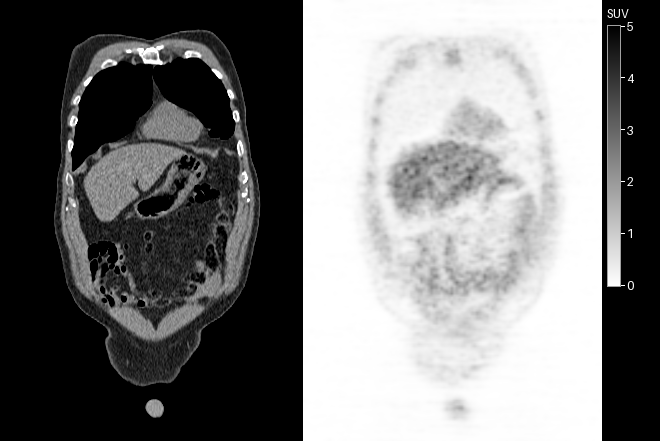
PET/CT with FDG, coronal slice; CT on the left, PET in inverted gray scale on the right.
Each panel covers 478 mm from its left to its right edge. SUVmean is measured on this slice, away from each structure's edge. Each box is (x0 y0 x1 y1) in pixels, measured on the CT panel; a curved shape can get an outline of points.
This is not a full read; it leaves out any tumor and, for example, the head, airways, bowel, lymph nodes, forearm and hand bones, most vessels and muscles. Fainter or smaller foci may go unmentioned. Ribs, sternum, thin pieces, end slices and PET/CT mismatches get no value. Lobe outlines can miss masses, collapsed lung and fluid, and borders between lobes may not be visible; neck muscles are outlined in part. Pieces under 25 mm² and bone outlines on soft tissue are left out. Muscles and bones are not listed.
The plane lies in the front part of the trunk.
Liver (82 143 185 222): SUVmean 2.0. The right lower lobe is at (72 163 76 168). Right middle lobe, (71 101 150 164), SUVmean 0.2, well below the liver. Left upper lobe (153 58 234 138): SUVmean 0.2, well below the liver. Right upper lobe (79 62 151 108): SUVmean 0.3, well below the liver. Stomach, (133 154 205 219), SUVmean 1.3, below the liver. Myocardium: (180 116 205 142). Left ventricle at (188 122 199 136). Right ventricle (143 99 188 143): SUVmean 1.2, below the liver.